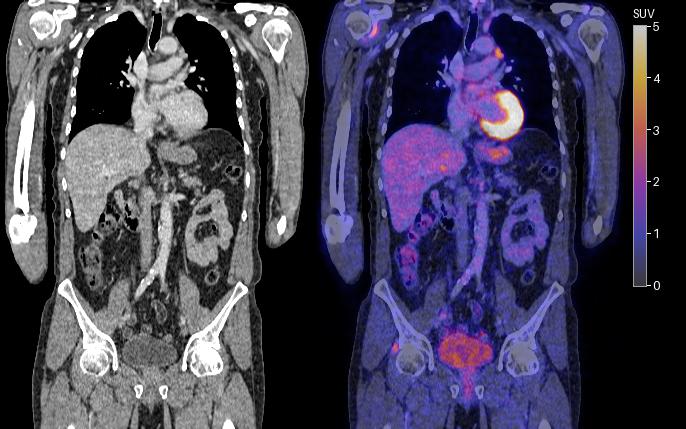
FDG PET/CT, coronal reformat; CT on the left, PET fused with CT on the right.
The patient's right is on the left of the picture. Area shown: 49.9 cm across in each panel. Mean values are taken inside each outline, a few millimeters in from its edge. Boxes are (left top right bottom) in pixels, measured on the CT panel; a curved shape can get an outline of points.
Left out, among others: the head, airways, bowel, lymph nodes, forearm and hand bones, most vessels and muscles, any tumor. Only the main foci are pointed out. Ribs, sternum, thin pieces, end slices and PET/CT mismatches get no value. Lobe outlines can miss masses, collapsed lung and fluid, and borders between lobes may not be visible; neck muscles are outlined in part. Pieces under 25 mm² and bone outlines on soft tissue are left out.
The plane lies in the middle of the trunk.
The urinary bladder is at (122 335 175 366), peak SUV 3.2 in this picture. Liver (65 124 150 231): SUVmean 1.7. The left lower lobe is at (206 101 241 141), SUVmean 0.2. Right lower lobe, (69 86 129 140), SUVmean 0.2. The right middle lobe is at (77 71 133 104), SUVmean 0.3. Left upper lobe (173 15 234 106): SUVmean 0.3. Right upper lobe (80 13 145 74): SUVmean 0.3. Pancreas, (182 176 201 186) and (129 197 135 207), SUVmean 1.0. The stomach is at (162 146 195 164), SUVmean 2.2. Myocardium outline 183,90 196,92 203,99 208,112 207,121 203,128 189,136 176,134 168,126 168,122 170,122 172,126 176,127 191,127 200,121 202,114 196,101 191,96 181,95: above SUV 5, the top of the scale. The left atrium is at (149 84 179 119), SUVmean 1.5. Right atrium, (131 92 157 126), SUVmean 1.3. The left ventricle is at (169 96 201 126), SUVmean 3.6. Aorta, (154 200 171 267) and (158 37 176 53), SUVmean 1.2. The left common iliac artery is at (159 266 165 287). Left iliac artery: (180 315 184 323). Right iliac artery, outline 151,268 158,268 157,273 151,282 142,290 142,293 135,297 136,288 and (122 311 128 319), SUVmean 1.1. The left iliac vein is at (180 324 187 334). The right iliac vein is at (117 318 123 327). The inferior vena cava is at (139 189 151 267) and (133 122 153 162) and (139 169 142 175), SUVmean 1.0. The portal and splenic vein is at (98 169 118 175) and (178 172 184 177). The pulmonary artery is at (147 56 180 80), SUVmean 1.3. Left gluteus medius, (235 300 248 349), SUVmean 0.6. The right gluteus medius is at (47 305 64 351), SUVmean 0.6. Left gluteus minimus (223 307 238 355): SUVmean 0.6. The right gluteus minimus is at (63 300 78 346), SUVmean 0.7. Left iliopsoas, (180 277 231 332) and (210 365 229 396), SUVmean 0.6. Right iliopsoas, (77 281 126 334) and (74 375 91 394), SUVmean 0.5. Left ilium and acetabulum, outline 238,281 246,287 246,291 232,303 222,327 217,333 218,347 200,349 192,357 187,358 185,368 182,370 183,354 190,337 194,333 201,332 218,316 230,301 230,296, SUVmean 0.7. Left pubic bone at (159 384 167 398). The right ilium and acetabulum are at outline 65,279 68,279 76,301 81,305 84,314 99,332 104,333 111,339 117,360 115,370 112,368 112,362 102,353 88,351 83,347 83,332 77,321 75,309 72,303 58,291 60,283, SUVmean 0.7. The right pubic bone is at (134 384 142 396). Left clavicle, (235 4 272 14), SUVmean 0.5. Right clavicle at (53 0 76 3). The left femur is at (191 347 221 376) and (222 420 234 428), SUVmean 0.5. The right femur is at (80 348 108 376) and (67 423 74 428), SUVmean 0.4. Left humerus, (261 17 290 63) and (277 215 285 233), SUVmean 0.3. Right humerus (13 96 36 229) and (29 9 54 40): SUVmean 0.5. Left scapula (268 7 287 18) and (245 11 255 25): SUVmean 0.6. Right scapula (52 4 75 36) and (29 0 43 10): SUVmean 0.8. The vertebra is at (154 0 160 3) and (164 0 168 1). The right ribs are at (105 15 116 23) and (87 30 93 36) and (77 51 81 57) and (73 67 76 76) and (71 88 74 96) and (71 107 75 117) and (65 124 69 134) and (61 148 64 158) and (63 178 65 188) and (65 210 69 216). Left ribs: (196 17 207 21) and (221 32 227 38) and (230 49 234 55) and (233 64 237 72) and (237 81 241 89) and (236 97 240 108) and (238 116 243 128) and (244 142 248 153) and (246 172 248 186) and (242 212 246 220).
A focus of increased uptake lies in the chest, left of the midline, next to the left upper lobe, at (179 47 185 57); peak SUV 3.7 in this picture.